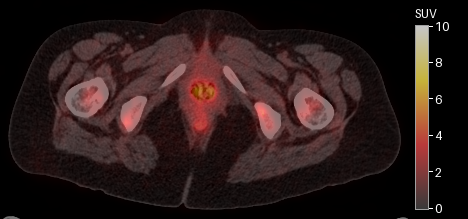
18F-FDG PET/CT, transverse slice; fused image.
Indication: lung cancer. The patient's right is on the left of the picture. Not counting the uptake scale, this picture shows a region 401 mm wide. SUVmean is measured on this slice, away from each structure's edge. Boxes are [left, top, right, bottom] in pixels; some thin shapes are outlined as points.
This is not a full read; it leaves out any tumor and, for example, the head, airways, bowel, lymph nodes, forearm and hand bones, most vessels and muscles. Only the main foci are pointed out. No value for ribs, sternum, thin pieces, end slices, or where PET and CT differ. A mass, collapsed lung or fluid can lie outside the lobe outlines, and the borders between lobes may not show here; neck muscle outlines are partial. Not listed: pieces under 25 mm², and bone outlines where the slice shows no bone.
Pelvis.
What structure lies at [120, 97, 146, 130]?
Right ischium, SUVmean about 2.2.
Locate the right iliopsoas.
At [97, 66, 109, 77].
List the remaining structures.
Right femur: [65, 77, 107, 117]; SUVmean about 1.4
Right gluteus maximus: [56, 120, 155, 170]; SUVmean about 0.6
Left gluteus maximus: [231, 135, 337, 182]; SUVmean about 0.6
Right inferior pubic (ischiopubic) ramus: [162, 65, 186, 87]
Left iliopsoas: [296, 74, 310, 88]
Left femur: [294, 88, 333, 129]; SUVmean about 1.6
Left inferior pubic (ischiopubic) ramus: [222, 66, 246, 94]
Left ischium: [254, 102, 280, 137]; SUVmean about 2.4
There is increased uptake outside the named organs at [191, 83, 214, 101] (peak SUV 6.0 in this picture).